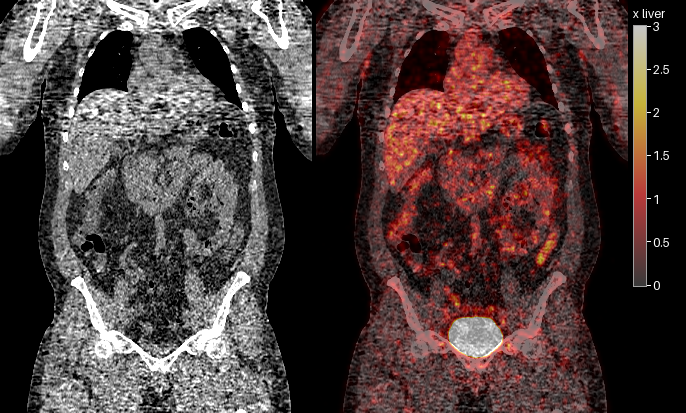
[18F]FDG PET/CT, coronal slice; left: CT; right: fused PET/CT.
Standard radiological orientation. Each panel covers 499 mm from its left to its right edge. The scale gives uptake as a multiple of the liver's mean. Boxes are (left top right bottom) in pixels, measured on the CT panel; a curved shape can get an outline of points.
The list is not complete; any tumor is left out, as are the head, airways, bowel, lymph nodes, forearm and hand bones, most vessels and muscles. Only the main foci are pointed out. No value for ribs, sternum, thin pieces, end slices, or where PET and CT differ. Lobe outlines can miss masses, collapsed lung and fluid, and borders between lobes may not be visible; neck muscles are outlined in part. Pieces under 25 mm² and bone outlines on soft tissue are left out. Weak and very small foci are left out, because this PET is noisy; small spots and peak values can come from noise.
The plane lies in the middle of the trunk.
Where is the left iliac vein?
At (183 313 190 327).
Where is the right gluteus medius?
At (57 300 74 331).
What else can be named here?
Right humerus: (23 0 54 62); mean uptake 0.3 times the liver's
Portal and splenic vein: (140 157 158 172) and (166 163 179 170) and (128 133 137 140)
Left gluteus medius: (235 289 260 340); mean uptake 0.2 times the liver's
Left ilium, acetabulum and pubic bone: outline 238,271 243,271 244,274 248,275 249,279 248,282 235,290 229,299 228,311 222,330 219,333 211,334 207,338 206,345 205,343 203,349 199,352 190,353 187,350 181,350 168,366 167,371 161,371 159,367 160,359 178,349 195,332 212,327 218,310 228,296; mean uptake 0.6 times the liver's
Left upper lobe: (183 29 240 107); mean uptake 0.2 times the liver's
Pancreas: (129 158 154 197) and (164 145 192 162); mean uptake 0.6 times the liver's
Right ribs: (117 22 131 30) and (99 32 105 39) and (88 50 93 56) and (80 67 83 75) and (74 88 78 96) and (68 108 73 116) and (63 133 67 140) and (63 161 67 169)
Urinary bladder: (139 338 177 353); peak over 3 x liver, where the scale ends
Right middle lobe: (77 69 129 100); mean uptake 0.3 times the liver's
Right gluteus minimus: (74 291 87 326); mean uptake 0.2 times the liver's
Myocardium: outline 182,70 195,70 212,83 212,99 203,109 196,112 177,112 166,103 165,94 172,103 181,107 192,107 204,100 206,94 204,83 196,77 178,77; mean uptake 0.7 times the liver's
Right atrium: (129 69 161 104); mean uptake 0.9 times the liver's
Right iliac vein: (126 313 132 326)
Right iliopsoas: (90 280 128 330) and (80 359 98 380); mean uptake 0.3 times the liver's
Right clavicle: (107 0 147 27); mean uptake 0.4 times the liver's
Gallbladder: (109 145 120 156)
Right upper lobe: (85 32 131 71); mean uptake 0.2 times the liver's
Right femur: (94 340 112 358); mean uptake 0.2 times the liver's
Left iliopsoas: (185 271 234 327) and (219 351 236 380); mean uptake 0.2 times the liver's
Stomach: (178 119 207 143); mean uptake 0.7 times the liver's
Left gluteus minimus: (228 294 242 327) and (237 332 243 343); mean uptake 0.2 times the liver's
Right common iliac artery: (155 245 159 257)
Pulmonary artery: (157 45 171 62); mean uptake 1.1 times the liver's
Right iliac artery: (127 308 132 314)
Left ribs: (183 21 198 28) and (211 31 215 36) and (223 45 228 52) and (230 66 234 72) and (235 83 240 91) and (242 101 246 110) and (249 123 253 132) and (253 151 256 160)
Aorta: (140 40 169 84) and (154 215 165 242); mean uptake 0.9 times the liver's
Left femur: (205 337 224 358) and (235 409 245 412); mean uptake 0.2 times the liver's
Left clavicle: (167 0 207 25); mean uptake 0.5 times the liver's
Left ventricle: (165 78 205 106); mean uptake 1.0 times the liver's
Right ilium, acetabulum and pubic bone: outline 77,275 82,278 103,322 104,329 106,331 121,332 122,335 129,338 146,354 156,359 156,370 151,371 141,358 141,354 135,350 128,353 119,353 114,346 110,346 106,340 99,337 99,332 92,324 82,291 71,283; mean uptake 0.6 times the liver's
Left humerus: (251 0 287 49); mean uptake 0.3 times the liver's
Left iliac artery: (183 309 189 314)
Liver: (67 89 182 194); here 1.0 times the whole liver's mean
On PET there is increased uptake at (132 318 185 356), in or next to the urinary bladder (peak over 3 x liver, where the scale ends). The bladder's area of uptake on PET is larger than its outline on the CT.